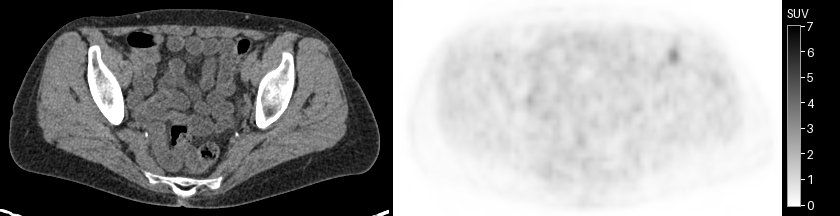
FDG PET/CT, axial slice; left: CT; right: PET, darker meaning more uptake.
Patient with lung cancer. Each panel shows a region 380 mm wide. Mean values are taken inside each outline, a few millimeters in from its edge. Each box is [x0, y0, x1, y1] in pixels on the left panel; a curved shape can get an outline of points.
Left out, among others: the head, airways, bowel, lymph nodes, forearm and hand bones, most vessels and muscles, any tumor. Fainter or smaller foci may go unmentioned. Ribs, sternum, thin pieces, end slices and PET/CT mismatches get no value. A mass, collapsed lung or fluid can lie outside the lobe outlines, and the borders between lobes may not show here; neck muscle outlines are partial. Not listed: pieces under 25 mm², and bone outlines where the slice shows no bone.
The slice passes through the pelvis.
| Structure | Location | Uptake |
|---|---|---|
| left external iliac artery | [247, 51, 257, 61] | - |
| right external iliac artery | [129, 53, 137, 61] | - |
| left external iliac vein | [241, 59, 251, 79] | - |
| right external iliac vein | [132, 59, 140, 75] | - |
| left gluteus maximus | outline 340,111 343,111 343,129 331,144 277,162 246,181 232,182 235,171 266,143 319,125 | mean SUV 0.7 |
| right gluteus maximus | outline 43,108 64,122 119,148 139,168 145,182 132,182 108,165 78,155 49,138 41,127 40,111 | mean SUV 0.6 |
| left gluteus medius | [278, 51, 342, 132] | mean SUV 0.9 |
| right gluteus medius | [41, 45, 86, 121] and [90, 123, 105, 135] | mean SUV 0.9 |
| left gluteus minimus | outline 300,53 305,54 303,65 310,76 310,90 297,112 283,119 297,89 | mean SUV 0.8 |
| right gluteus minimus | [67, 42, 99, 113] | mean SUV 0.9 |
| left iliopsoas muscle | [251, 36, 291, 81] | mean SUV 1.2 |
| right iliopsoas muscle | [89, 33, 130, 82] | mean SUV 0.9 |
| left iliac bone and acetabulum | [255, 53, 293, 127] | mean SUV 0.9 |
| right iliac bone | [87, 45, 123, 124] | mean SUV 0.9 |
| sacrum | [146, 173, 222, 195] | mean SUV 0.6 |